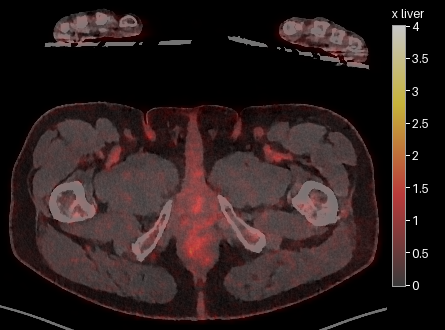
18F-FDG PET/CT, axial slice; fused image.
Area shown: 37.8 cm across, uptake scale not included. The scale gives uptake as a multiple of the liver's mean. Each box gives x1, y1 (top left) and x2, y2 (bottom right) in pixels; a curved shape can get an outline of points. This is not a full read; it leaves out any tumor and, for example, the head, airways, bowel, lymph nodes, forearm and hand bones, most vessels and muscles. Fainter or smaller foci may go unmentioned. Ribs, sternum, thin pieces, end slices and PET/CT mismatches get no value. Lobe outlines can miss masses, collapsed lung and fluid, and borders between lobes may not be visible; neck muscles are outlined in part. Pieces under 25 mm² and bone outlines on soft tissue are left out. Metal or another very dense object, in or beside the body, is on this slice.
Pelvic level.
The left gluteus maximus is at x1=229 y1=226 x2=352 y2=297, mean uptake 0.2 times the liver's. The right gluteus maximus is at x1=38 y1=228 x2=174 y2=299, mean uptake 0.2 times the liver's. The left iliopsoas is at x1=293 y1=171 x2=300 y2=179. Left inferior pubic (ischiopubic) ramus and ischium outline 217,196 224,197 246,225 264,234 265,245 259,252 243,245 226,221: mean uptake 0.5 times the liver's. Right inferior pubic (ischiopubic) ramus and ischium, outline 168,200 172,200 172,207 161,235 144,258 137,258 133,253 133,243 153,227, mean uptake 0.4 times the liver's. Left femur, x1=291 y1=180 x2=338 y2=225, mean uptake 0.3 times the liver's. Right femur x1=48 y1=180 x2=93 y2=222: mean uptake 0.3 times the liver's.